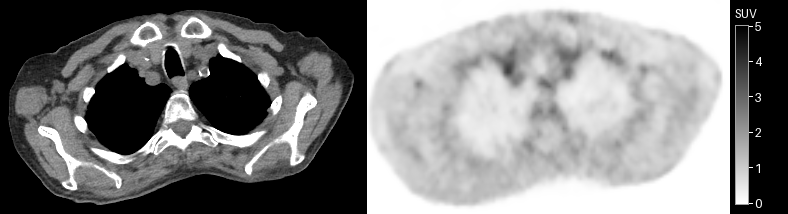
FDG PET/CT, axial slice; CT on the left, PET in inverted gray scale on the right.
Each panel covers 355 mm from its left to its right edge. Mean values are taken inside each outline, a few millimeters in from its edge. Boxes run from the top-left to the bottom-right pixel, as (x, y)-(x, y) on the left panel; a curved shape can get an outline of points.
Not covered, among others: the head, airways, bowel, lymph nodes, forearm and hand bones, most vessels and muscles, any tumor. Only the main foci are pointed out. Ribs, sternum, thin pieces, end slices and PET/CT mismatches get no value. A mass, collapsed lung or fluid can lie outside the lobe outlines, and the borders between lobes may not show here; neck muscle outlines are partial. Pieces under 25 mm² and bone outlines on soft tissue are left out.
Chest.
| Structure | Location | Uptake |
|---|---|---|
| left upper lobe | (190, 55)-(270, 134) | SUVmean about 0.5 |
| right upper lobe | (86, 65)-(170, 153) | SUVmean about 0.5 |
| left thyroid lobe | (172, 40)-(191, 58) | - |
| right thyroid lobe | (151, 41)-(171, 63) | - |
| left deep back muscles | (188, 142)-(213, 163) | SUVmean about 1.5 |
| right deep back muscles | (151, 146)-(180, 169) | SUVmean about 1.5 |
| left clavicle | (182, 18)-(213, 37) | SUVmean about 0.9 |
| right clavicle | (128, 23)-(161, 45) | SUVmean about 1.2 |
| left scapula | outline (306, 92) (316, 103) (305, 113) (297, 138) (302, 159) (291, 163) (291, 146) (287, 141) (280, 141) (270, 145) (248, 172) (246, 167) (251, 160) (292, 124) (297, 105) | SUVmean about 1.1 |
| right scapula | outline (41, 126) (55, 129) (63, 148) (75, 159) (113, 172) (120, 180) (119, 185) (102, 170) (79, 165) (73, 171) (75, 188) (66, 187) (63, 183) (69, 178) (68, 167) (53, 141) (39, 132) | - |
| vertebrae (parts of two levels) | (165, 94)-(195, 121) and outline (193, 126) (200, 134) (209, 134) (215, 145) (192, 138) (183, 146) (172, 143) (155, 154) (157, 143) (169, 129) (176, 137) (185, 140) | SUVmean about 2.0 |
| right ribs | (108, 57)-(123, 73) and (84, 89)-(93, 102) and (76, 117)-(87, 132) and (136, 124)-(164, 153) and (94, 149)-(133, 163) | - |
| left ribs | (219, 46)-(240, 62) and (258, 75)-(268, 87) and (270, 98)-(280, 114) and (207, 128)-(260, 146) | - |